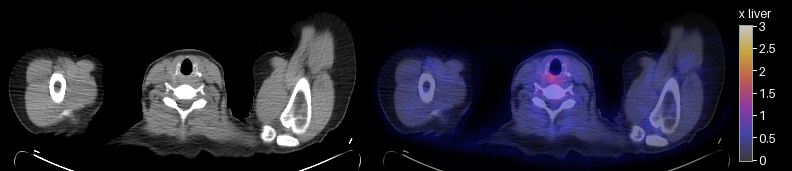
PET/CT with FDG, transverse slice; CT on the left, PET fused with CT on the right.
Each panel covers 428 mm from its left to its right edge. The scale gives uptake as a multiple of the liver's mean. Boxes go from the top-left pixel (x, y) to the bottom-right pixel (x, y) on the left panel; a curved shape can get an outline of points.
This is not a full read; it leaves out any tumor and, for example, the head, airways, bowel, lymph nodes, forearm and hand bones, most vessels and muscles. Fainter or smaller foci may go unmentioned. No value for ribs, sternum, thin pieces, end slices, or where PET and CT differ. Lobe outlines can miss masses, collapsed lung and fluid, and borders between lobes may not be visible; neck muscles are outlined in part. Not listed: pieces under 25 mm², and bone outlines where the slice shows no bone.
The slice passes through the lower neck.
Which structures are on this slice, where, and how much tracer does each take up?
Left deep back muscles (part) (188, 114) to (205, 131): mean uptake 0.6 times the liver's. The right deep back muscles (part) are at (156, 111) to (175, 129), mean uptake 0.5 times the liver's. The left clavicle is at (263, 127) to (275, 139). Left humerus (281, 78) to (310, 132): mean uptake 0.3 times the liver's. The right humerus is at (50, 73) to (65, 101), mean uptake 0.4 times the liver's. Left scapula: (275, 131) to (297, 144). Cervical vertebrae (parts of two levels): (165, 84) to (203, 98) and (163, 98) to (176, 106) and (193, 100) to (205, 106) and (189, 106) to (202, 111) and (179, 109) to (190, 113) and (181, 114) to (186, 118).
There is a focus of increased uptake in the lower neck, near the midline, in front of the spine (peak uptake 1.5 times the liver's mean), at (180, 75) to (184, 80).